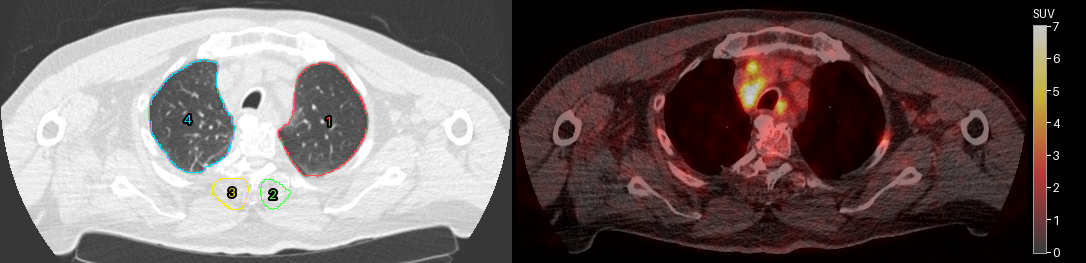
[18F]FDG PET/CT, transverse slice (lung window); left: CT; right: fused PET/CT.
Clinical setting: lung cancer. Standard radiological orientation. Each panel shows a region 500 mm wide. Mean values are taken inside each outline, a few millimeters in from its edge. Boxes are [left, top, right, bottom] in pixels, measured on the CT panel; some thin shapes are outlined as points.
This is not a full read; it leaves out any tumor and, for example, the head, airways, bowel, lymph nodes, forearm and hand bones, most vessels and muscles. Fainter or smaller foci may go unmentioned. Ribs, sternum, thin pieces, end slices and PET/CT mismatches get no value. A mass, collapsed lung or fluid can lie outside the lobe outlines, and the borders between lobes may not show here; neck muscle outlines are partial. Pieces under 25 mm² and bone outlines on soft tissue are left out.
Chest.
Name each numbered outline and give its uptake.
1: left upper lobe, SUVmean 0.5
2: left deep back muscles, SUVmean 0.6
3: right deep back muscles, SUVmean 0.6
4: right upper lobe, SUVmean 0.6
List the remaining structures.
Left humerus: [444, 109, 471, 144]; SUVmean 0.3
Right humerus: [37, 110, 65, 145]; SUVmean 0.5
Left scapula: outline 395,165 404,173 398,183 380,184 369,189 348,209 324,212 325,208 333,208 335,205 335,208 346,206; SUVmean 0.7
Right scapula: outline 120,175 139,192 147,195 160,211 170,214 178,212 182,218 158,213 149,201 136,193 125,196 117,194 113,190 113,183; SUVmean 0.8
Sternum: [230, 27, 297, 53]
Vertebrae (parts of two levels): [241, 120, 274, 157] and [221, 158, 248, 177] and [250, 164, 275, 189] and [278, 175, 287, 185]; SUVmean 2.1
Right ribs: [197, 36, 214, 57] and [163, 59, 183, 78] and [138, 95, 148, 111] and [141, 130, 156, 154] and [216, 149, 239, 171] and [154, 165, 187, 185]
Left ribs: [309, 38, 333, 61] and [349, 69, 365, 95] and [351, 141, 371, 168] and [291, 179, 310, 186]
A focus of increased uptake lies in the chest, right of the midline, next to the right upper lobe, at [223, 59, 249, 108]; peak above SUV 7, the top of the scale. There is a focus of increased uptake in the chest, near the midline (peak SUV 6.1 in this picture), at [259, 100, 270, 114].